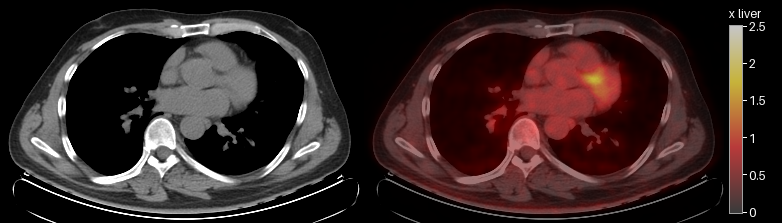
18F-FDG PET/CT, axial slice; CT on the left, PET fused with CT on the right.
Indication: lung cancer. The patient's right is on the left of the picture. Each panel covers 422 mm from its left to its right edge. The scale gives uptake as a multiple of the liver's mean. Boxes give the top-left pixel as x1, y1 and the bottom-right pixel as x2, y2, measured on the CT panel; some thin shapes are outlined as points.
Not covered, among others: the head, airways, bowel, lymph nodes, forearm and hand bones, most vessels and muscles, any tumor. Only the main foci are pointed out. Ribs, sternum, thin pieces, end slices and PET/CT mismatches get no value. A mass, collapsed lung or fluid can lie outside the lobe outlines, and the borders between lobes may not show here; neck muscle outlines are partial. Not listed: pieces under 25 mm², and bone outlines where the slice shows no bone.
The slice passes through the chest.
Structures:
- Left lower lobe: x1=185 y1=119 x2=288 y2=175; mean uptake 0.3 times the liver's
- Right lower lobe: x1=66 y1=101 x2=152 y2=175; mean uptake 0.3 times the liver's
- Right middle lobe: x1=66 y1=51 x2=161 y2=109; mean uptake 0.3 times the liver's
- Left upper lobe: x1=221 y1=32 x2=302 y2=131; mean uptake 0.2 times the liver's
- Right upper lobe: x1=94 y1=34 x2=184 y2=63; mean uptake 0.2 times the liver's
- Myocardium: x1=218 y1=66 x2=257 y2=104
- Left atrium: x1=163 y1=86 x2=228 y2=115; mean uptake 0.7 times the liver's
- Right atrium: x1=161 y1=53 x2=179 y2=81; mean uptake 0.7 times the liver's
- Right ventricle: x1=198 y1=42 x2=236 y2=71; mean uptake 0.6 times the liver's
- Aorta: x1=181 y1=59 x2=210 y2=86 and x1=180 y1=117 x2=205 y2=139; mean uptake 0.7 times the liver's
- Left deep back muscles: x1=166 y1=165 x2=209 y2=190; mean uptake 0.3 times the liver's
- Right deep back muscles: x1=133 y1=167 x2=157 y2=192; mean uptake 0.3 times the liver's
- Left scapula: x1=294 y1=142 x2=319 y2=157
- Right scapula: x1=32 y1=138 x2=58 y2=156
- Sternum: x1=179 y1=23 x2=209 y2=36
- Vertebrae (parts of two levels): x1=146 y1=118 x2=175 y2=149 and x1=148 y1=157 x2=156 y2=161 and x1=148 y1=158 x2=178 y2=176; mean uptake 0.7 times the liver's
- Right ribs: x1=93 y1=33 x2=119 y2=49 and x1=65 y1=65 x2=75 y2=80 and x1=58 y1=97 x2=64 y2=117 and x1=63 y1=137 x2=75 y2=160 and outline 145,148 148,156 136,174 108,183 93,180 116,176 128,171 140,160
- Left ribs: x1=258 y1=30 x2=276 y2=41 and x1=298 y1=60 x2=307 y2=78 and x1=297 y1=104 x2=305 y2=124 and x1=262 y1=146 x2=288 y2=176 and outline 179,148 193,161 227,180 220,180 201,171 181,155